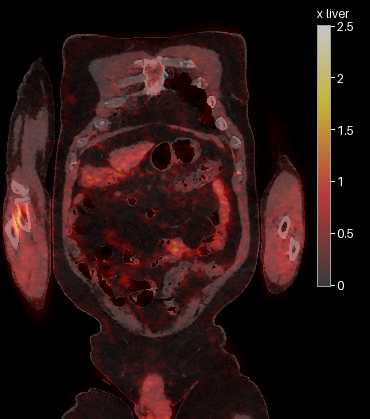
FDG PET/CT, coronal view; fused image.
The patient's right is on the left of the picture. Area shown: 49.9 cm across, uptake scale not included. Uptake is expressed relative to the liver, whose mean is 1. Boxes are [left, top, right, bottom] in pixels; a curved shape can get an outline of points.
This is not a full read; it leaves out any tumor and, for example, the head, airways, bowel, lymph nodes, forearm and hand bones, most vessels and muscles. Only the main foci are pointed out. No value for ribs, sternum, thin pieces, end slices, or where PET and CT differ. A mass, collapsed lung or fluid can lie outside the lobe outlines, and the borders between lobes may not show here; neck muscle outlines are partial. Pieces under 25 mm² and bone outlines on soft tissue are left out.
The plane lies in the front part of the trunk.
Anatomy and uptake:
Liver: [108, 140, 153, 170]
Upper lobe of the left lung: outline 183,73 189,76 191,85 204,91 214,125 205,122 201,118 203,111 190,100 184,98 176,88 172,87 170,80 178,78
Stomach with its contents: [149, 136, 200, 170]; about 0.2 x liver
Right humerus: [11, 179, 28, 195]
Sternum: [142, 56, 165, 95]
Left ribs: [205, 96, 213, 107] and [216, 118, 226, 129] and [235, 138, 239, 144]